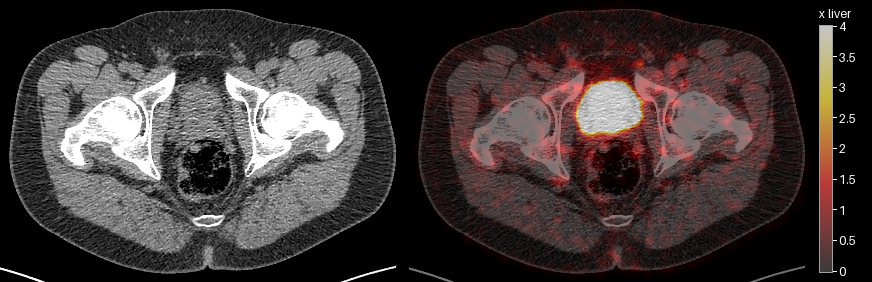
18F-FDG PET/CT, transverse slice; left: CT; right: fused PET/CT.
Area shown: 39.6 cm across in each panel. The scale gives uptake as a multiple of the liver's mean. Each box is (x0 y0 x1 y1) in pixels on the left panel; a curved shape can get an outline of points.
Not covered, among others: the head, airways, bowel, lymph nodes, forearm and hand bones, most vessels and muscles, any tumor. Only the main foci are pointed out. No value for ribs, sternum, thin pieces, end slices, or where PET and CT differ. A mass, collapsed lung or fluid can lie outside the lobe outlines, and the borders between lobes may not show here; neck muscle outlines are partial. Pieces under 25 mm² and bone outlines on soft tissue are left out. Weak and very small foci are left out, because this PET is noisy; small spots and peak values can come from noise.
Pelvic level.
Bladder (180 83 221 115): peak above the display maximum of 4 x liver. Left femoral artery at (269 58 279 68). The right femoral artery is at (118 61 128 71). Left femoral vein: (255 61 270 77). Right femoral vein at (129 64 142 77). Left gluteus maximus (228 153 354 245): about 0.2 x liver. The right gluteus maximus is at (52 164 184 249), about 0.2 x liver. Left iliopsoas muscle (277 61 317 98): about 0.3 x liver. Right iliopsoas muscle (91 66 122 92): about 0.3 x liver. The left acetabulum, superior pubic ramus and ischium are at outline 226,73 268,92 267,102 265,100 257,107 257,128 290,141 290,148 284,154 272,158 250,175 245,171 252,157 248,113 226,89, about 0.5 x liver. The right acetabulum, superior pubic ramus and ischium are at outline 172,72 176,73 173,89 157,104 151,119 151,160 159,173 155,178 115,154 114,146 145,129 145,113 135,102 135,93 159,83, about 0.6 x liver. Sacrum: (194 215 222 226). Left femur, (261 91 344 152), about 0.2 x liver. Right femur (61 96 141 165): about 0.2 x liver.
Increased uptake in or close to the bladder lies at (167 80 233 135); peak above the display maximum of 4 x liver. The bladder's area of uptake on PET is larger than its outline on the CT.